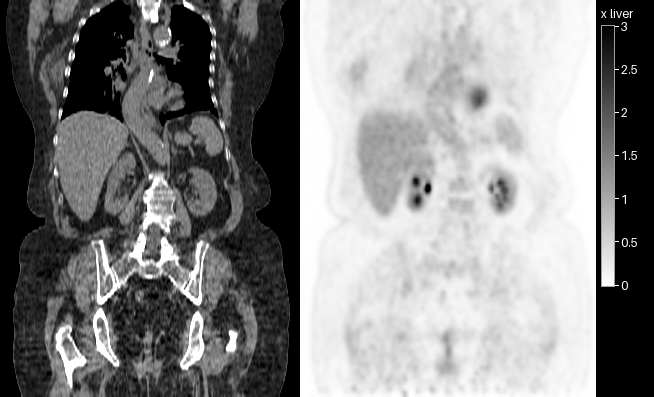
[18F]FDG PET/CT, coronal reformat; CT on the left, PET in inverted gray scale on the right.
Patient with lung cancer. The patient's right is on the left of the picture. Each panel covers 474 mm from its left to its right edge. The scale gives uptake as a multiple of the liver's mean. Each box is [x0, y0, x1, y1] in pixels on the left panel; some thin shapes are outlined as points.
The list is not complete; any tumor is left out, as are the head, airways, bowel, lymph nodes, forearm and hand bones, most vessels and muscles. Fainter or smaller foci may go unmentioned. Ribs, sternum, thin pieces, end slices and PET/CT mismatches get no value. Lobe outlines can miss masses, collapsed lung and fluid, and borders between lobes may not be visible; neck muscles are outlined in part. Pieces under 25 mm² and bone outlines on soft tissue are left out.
The plane lies in the middle of the trunk.
Structures:
- Left adrenal gland: [172, 144, 177, 155]
- Right adrenal gland: [125, 141, 129, 146]
- Left kidney: [187, 169, 216, 215]; mean uptake 1.4 times the liver's
- Right kidney: [105, 153, 135, 215]; mean uptake 1.4 times the liver's
- Liver: [56, 113, 127, 221]; here 1.0 times the whole liver's mean
- Left lower lobe: outline 186,100 189,103 194,103 195,106 203,106 203,108 200,109 200,112 185,112 184,115 179,115 178,118 169,118 168,121 163,121 162,124 160,116 165,116 166,113 179,113 180,109 184,109 188,105 and [207, 109, 216, 115]
- Right lower lobe: [62, 56, 122, 121] and [119, 66, 125, 77]; mean uptake 0.4 times the liver's
- Right middle lobe: [84, 56, 96, 62] and [75, 56, 80, 62]
- Left upper lobe: [166, 6, 213, 108]; mean uptake 0.3 times the liver's
- Right upper lobe: [75, 3, 132, 58]; mean uptake 0.3 times the liver's
- Spleen: [190, 116, 222, 155] and [175, 131, 192, 146]; mean uptake 0.7 times the liver's
- Myocardium: [170, 91, 181, 105]; peak uptake 2.1 times the liver's mean
- Left atrium: [144, 81, 161, 102]
- Aorta: outline 143,69 151,69 152,74 151,80 143,88 143,96 139,103 138,112 144,124 147,125 150,131 154,131 159,140 162,141 162,146 165,147 166,153 165,165 158,165 155,162 147,147 142,146 136,137 135,131 126,124 123,118 123,97 and [153, 28, 168, 43]; mean uptake 0.8 times the liver's
- Pulmonary artery: [160, 47, 174, 58]; mean uptake 0.7 times the liver's
- Left gluteus maximus: [238, 297, 255, 349]; mean uptake 0.4 times the liver's
- Right gluteus maximus: [49, 297, 59, 324]
- Left gluteus medius: [204, 250, 231, 308]; mean uptake 0.3 times the liver's
- Right gluteus medius: [60, 244, 93, 302]; mean uptake 0.3 times the liver's
- Left psoas: [175, 197, 189, 237]; mean uptake 0.3 times the liver's
- Right psoas: [119, 188, 140, 224]; mean uptake 0.3 times the liver's
- Left hip bone: [180, 313, 203, 368]; mean uptake 0.5 times the liver's
- Left ilium: outline 199,241 205,241 209,246 203,256 200,278 201,299 199,305 196,305 182,291 187,287 190,272 195,268 196,250; mean uptake 0.5 times the liver's
- Right ilium: [91, 241, 116, 305]; mean uptake 0.6 times the liver's
- Right hip bone: [93, 309, 118, 365]; mean uptake 0.6 times the liver's
- Sacrum: [112, 253, 189, 290]; mean uptake 0.5 times the liver's
- Left femur: [226, 331, 236, 352]
- Right femur: [56, 325, 85, 387]; mean uptake 0.4 times the liver's
- Vertebrae (parts of six levels): [141, 0, 159, 5] and [142, 3, 157, 18] and [150, 175, 170, 193] and [147, 197, 174, 218] and [140, 216, 169, 230] and [125, 231, 144, 249] and [161, 238, 176, 252]; mean uptake 0.7 times the liver's
- Right ribs: [137, 0, 140, 5] and [90, 9, 98, 15] and [78, 19, 84, 27] and [73, 34, 77, 43] and [69, 50, 74, 62] and [65, 69, 69, 77] and [64, 88, 67, 96] and [59, 109, 61, 118] and [53, 134, 56, 143] and [54, 169, 56, 174]
- Left ribs: [184, 3, 192, 8] and [203, 16, 210, 21] and [210, 25, 214, 33] and [211, 38, 215, 46] and [210, 50, 214, 58] and [210, 63, 214, 71] and [209, 75, 213, 87] and [212, 97, 217, 105] and [221, 122, 224, 130] and [226, 150, 229, 158]
On PET there is increased uptake at [198, 181, 206, 193], in or next to the left kidney (peak uptake 2.4 times the liver's mean). Increased uptake in or close to the right kidney lies at [113, 178, 118, 187], [114, 194, 120, 205] and [125, 184, 130, 193]; brightest of these: peak above 3 times the liver's mean, the top of the scale.